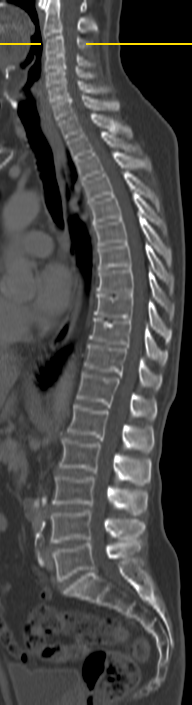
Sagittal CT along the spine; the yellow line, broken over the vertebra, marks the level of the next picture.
The line crosses the C3 vertebral body.
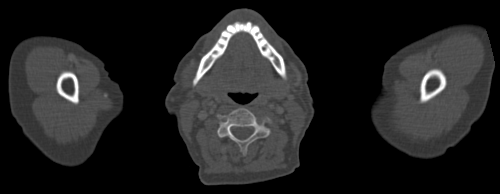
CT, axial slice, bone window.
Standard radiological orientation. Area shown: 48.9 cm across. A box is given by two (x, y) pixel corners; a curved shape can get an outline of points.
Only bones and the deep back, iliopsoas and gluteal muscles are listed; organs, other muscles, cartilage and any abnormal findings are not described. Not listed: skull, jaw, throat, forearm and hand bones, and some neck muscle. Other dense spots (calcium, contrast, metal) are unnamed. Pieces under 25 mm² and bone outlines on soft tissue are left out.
Structures:
- C3 vertebra: (217, 109)-(271, 154)
- Left humerus: (419, 68)-(446, 103)
- Right humerus: (56, 70)-(79, 104)